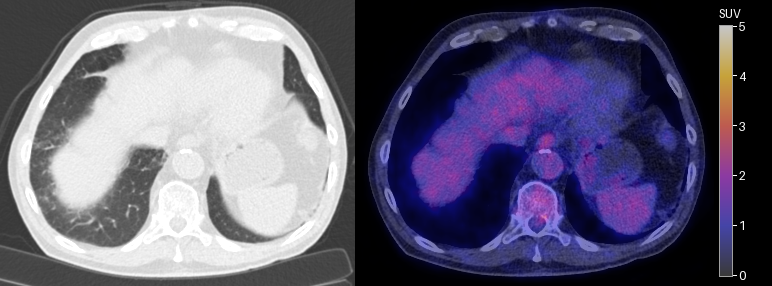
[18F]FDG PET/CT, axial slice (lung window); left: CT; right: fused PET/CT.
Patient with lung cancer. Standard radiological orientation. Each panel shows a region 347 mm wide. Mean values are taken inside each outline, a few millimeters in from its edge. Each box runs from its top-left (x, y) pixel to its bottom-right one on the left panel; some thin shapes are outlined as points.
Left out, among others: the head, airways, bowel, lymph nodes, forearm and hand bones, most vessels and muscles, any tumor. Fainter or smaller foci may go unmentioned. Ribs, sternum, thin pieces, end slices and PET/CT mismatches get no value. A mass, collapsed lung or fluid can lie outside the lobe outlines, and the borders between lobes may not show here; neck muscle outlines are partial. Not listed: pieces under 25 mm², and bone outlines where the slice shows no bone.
Level of the lung bases and upper abdomen.
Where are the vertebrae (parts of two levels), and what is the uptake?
At (145, 182) to (210, 244) and (174, 250) to (181, 261); SUVmean 1.6.
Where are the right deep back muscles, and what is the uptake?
At (126, 239) to (173, 261); SUVmean 0.6.
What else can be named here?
Liver: (52, 57) to (193, 204); SUVmean 1.6
Left lower lobe: outline (212, 176) (216, 177) (228, 213) (238, 224) (255, 234) (276, 238) (246, 243) (226, 238) (218, 232) (209, 216) (206, 198) and (294, 91) to (325, 132); SUVmean 0.3
Aorta: (172, 150) to (204, 178); SUVmean 1.4
Spleen: (237, 183) to (298, 233); SUVmean 1.6
Right lower lobe: (29, 74) to (167, 246); SUVmean 0.4
Right middle lobe: (60, 45) to (124, 84); SUVmean 0.2
Right ribs: (40, 87) to (51, 107) and (21, 140) to (30, 161) and (26, 188) to (36, 210) and (122, 215) to (156, 250) and (55, 236) to (84, 252)
Left deep back muscles: (183, 240) to (236, 263); SUVmean 0.6
Left ribs: (308, 74) to (321, 96) and (328, 123) to (336, 142) and (328, 162) to (336, 189) and (283, 220) to (314, 244) and (215, 237) to (241, 250)
Inferior vena cava: (138, 127) to (168, 146); SUVmean 1.5
Myocardium: (215, 73) to (271, 136); SUVmean 0.9
Left upper lobe: (283, 46) to (311, 92)
Stomach: (217, 139) to (282, 193); SUVmean 0.9
Right ventricle: (183, 59) to (250, 110); SUVmean 1.1